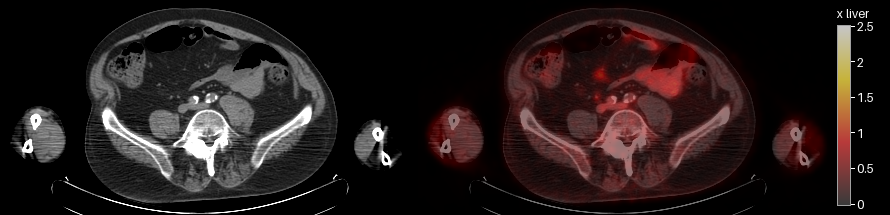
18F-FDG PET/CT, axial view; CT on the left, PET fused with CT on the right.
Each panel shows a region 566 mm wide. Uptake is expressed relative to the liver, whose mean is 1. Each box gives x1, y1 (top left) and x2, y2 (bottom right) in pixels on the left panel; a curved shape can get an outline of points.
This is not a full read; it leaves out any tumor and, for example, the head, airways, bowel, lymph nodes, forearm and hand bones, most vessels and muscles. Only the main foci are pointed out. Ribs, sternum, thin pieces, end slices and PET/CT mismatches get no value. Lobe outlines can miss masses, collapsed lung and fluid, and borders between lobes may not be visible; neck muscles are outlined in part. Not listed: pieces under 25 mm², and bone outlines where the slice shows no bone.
Lower abdomen, at the iliac crests.
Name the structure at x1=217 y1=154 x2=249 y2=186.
Left deep back muscles, mean uptake 0.3 times the liver's.
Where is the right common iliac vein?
At x1=178 y1=104 x2=189 y2=112.
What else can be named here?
Left common iliac artery: x1=205 y1=93 x2=217 y2=102
Right deep back muscles: x1=174 y1=158 x2=206 y2=190; mean uptake 0.2 times the liver's
Left common iliac vein: x1=191 y1=102 x2=208 y2=109
Left gluteus medius: x1=268 y1=132 x2=302 y2=158
Right psoas: x1=150 y1=111 x2=178 y2=136; mean uptake 0.2 times the liver's
Right ilium: outline 106,108 128,132 164,150 172,169 168,178 143,148 105,126 103,113; mean uptake 0.3 times the liver's
Right gluteus medius: outline 109,134 140,148 151,157 155,166 150,167 122,153 111,143; mean uptake 0.2 times the liver's
Left psoas: x1=220 y1=96 x2=251 y2=128; mean uptake 0.2 times the liver's
Left ilium: outline 309,106 309,120 275,142 256,167 252,158 259,141 291,122; mean uptake 0.3 times the liver's
Right common iliac artery: x1=189 y1=96 x2=197 y2=104
Vertebrae (parts of two levels): x1=173 y1=110 x2=232 y2=175 and x1=197 y1=150 x2=203 y2=156; mean uptake 0.4 times the liver's